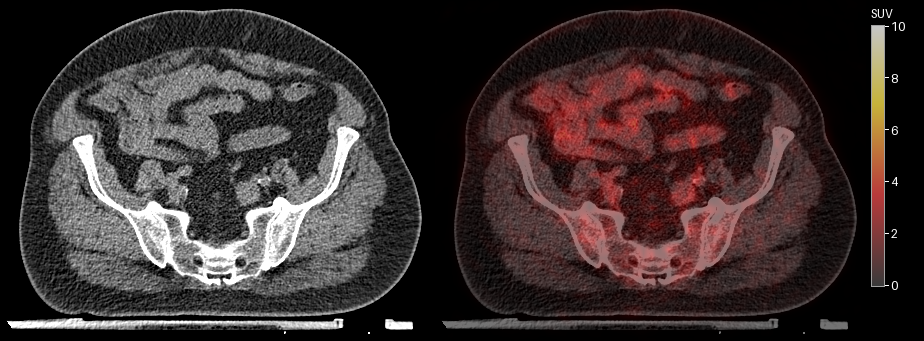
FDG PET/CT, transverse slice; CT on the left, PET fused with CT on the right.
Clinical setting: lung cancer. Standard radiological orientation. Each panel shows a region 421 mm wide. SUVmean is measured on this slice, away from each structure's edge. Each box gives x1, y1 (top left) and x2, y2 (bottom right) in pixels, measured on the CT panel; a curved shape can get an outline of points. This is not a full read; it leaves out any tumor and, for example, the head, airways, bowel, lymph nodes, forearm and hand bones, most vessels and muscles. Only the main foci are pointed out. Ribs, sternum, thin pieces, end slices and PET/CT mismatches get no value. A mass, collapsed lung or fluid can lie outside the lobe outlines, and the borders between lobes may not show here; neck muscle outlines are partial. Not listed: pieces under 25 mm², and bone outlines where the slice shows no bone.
The slice passes through the pelvis.
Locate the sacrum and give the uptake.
At x1=152 y1=201 x2=280 y2=284; mean SUV 1.6.
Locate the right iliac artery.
At x1=176 y1=166 x2=191 y2=176.
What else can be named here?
Left gluteus medius: x1=296 y1=151 x2=383 y2=253; mean SUV 0.8
Left gluteus minimus: x1=342 y1=157 x2=354 y2=180
Left iliopsoas muscle: x1=272 y1=132 x2=338 y2=200; mean SUV 0.8
Left iliac artery: x1=258 y1=175 x2=271 y2=185
Right iliac vein: x1=164 y1=174 x2=177 y2=187
Right iliac bone: outline 88,134 92,135 92,159 98,180 106,193 133,211 141,211 152,203 152,216 163,226 168,238 169,262 164,267 156,265 144,253 130,220 99,199 93,191 84,163 73,145 76,137; mean SUV 1.6
Left iliac vein: x1=236 y1=181 x2=261 y2=202; mean SUV 2.3
Right gluteus medius: x1=48 y1=164 x2=137 y2=254; mean SUV 0.6
Right gluteus maximus: x1=67 y1=251 x2=171 y2=290; mean SUV 0.5
Left gluteus maximus: x1=269 y1=246 x2=366 y2=291; mean SUV 0.5
Left iliac bone: outline 341,126 354,129 358,136 348,149 337,185 325,199 305,212 294,245 284,259 267,268 265,252 270,226 281,213 281,200 290,204 305,203 326,187 338,162 336,129; mean SUV 1.6
Right gluteus minimus: outline 72,154 80,161 87,183 100,203 90,199 82,191 68,160
Right iliopsoas muscle: x1=95 y1=152 x2=161 y2=207; mean SUV 0.9